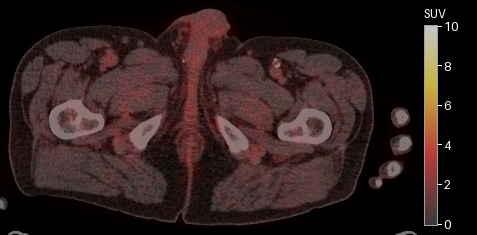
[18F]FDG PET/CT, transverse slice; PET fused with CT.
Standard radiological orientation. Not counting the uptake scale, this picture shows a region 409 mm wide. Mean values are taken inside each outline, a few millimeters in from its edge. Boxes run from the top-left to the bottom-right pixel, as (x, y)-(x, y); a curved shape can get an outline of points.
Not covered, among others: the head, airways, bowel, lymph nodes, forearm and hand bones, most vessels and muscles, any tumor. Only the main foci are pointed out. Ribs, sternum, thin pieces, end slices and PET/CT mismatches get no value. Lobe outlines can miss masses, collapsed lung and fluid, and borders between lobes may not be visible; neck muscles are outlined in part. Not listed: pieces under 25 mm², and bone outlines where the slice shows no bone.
Pelvis.
On this slice:
Left gluteus maximus: (216, 158)-(335, 209); SUVmean 0.7
Right gluteus maximus: (36, 147)-(163, 200); SUVmean 0.6
Left inferior pubic (ischiopubic) ramus and ischium: (216, 116)-(248, 152); SUVmean 0.8
Right inferior pubic (ischiopubic) ramus and ischium: (130, 115)-(161, 148); SUVmean 0.8
Left femur: (278, 108)-(331, 143); SUVmean 0.8
Right femur: (49, 99)-(103, 138); SUVmean 0.8